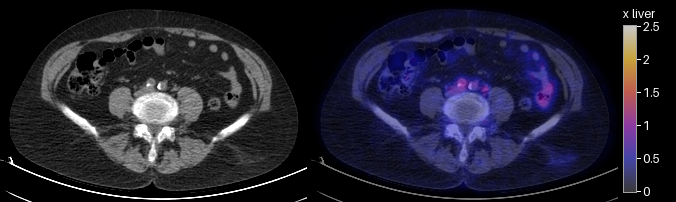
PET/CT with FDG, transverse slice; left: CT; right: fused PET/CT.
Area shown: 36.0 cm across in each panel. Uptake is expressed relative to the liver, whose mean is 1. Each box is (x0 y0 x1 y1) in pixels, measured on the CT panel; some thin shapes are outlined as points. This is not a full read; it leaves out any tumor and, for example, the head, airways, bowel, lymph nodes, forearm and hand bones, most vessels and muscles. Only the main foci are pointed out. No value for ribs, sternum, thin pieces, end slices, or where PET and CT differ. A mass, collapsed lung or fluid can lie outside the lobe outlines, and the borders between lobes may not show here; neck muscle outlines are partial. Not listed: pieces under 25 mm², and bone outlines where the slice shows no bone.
Level of the iliac crests.
| Structure | Location | Uptake |
|---|---|---|
| left common iliac artery | (157 82 166 90) | - |
| right common iliac artery | (146 78 155 87) | - |
| right common iliac vein | (138 89 144 94) | - |
| left deep back muscles | (159 140 207 172) | mean uptake 0.3 times the liver's |
| right deep back muscles | (100 135 146 169) | mean uptake 0.3 times the liver's |
| left psoas | (178 88 201 120) | mean uptake 0.3 times the liver's |
| right psoas | (110 88 130 115) | mean uptake 0.3 times the liver's |
| left ilium | (220 115 248 136) | - |
| right ilium | outline 62,106 85,120 94,129 96,135 67,116 | - |
| vertebrae (parts of two levels) | (133 93 176 121) and (134 124 145 135) and (164 127 174 140) and (139 129 156 160) and (157 130 168 141) | - |